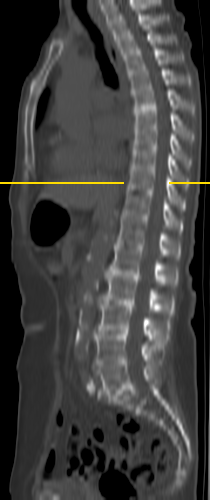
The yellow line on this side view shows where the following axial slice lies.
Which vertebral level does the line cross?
The line crosses the T10 vertebral body.
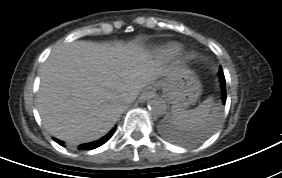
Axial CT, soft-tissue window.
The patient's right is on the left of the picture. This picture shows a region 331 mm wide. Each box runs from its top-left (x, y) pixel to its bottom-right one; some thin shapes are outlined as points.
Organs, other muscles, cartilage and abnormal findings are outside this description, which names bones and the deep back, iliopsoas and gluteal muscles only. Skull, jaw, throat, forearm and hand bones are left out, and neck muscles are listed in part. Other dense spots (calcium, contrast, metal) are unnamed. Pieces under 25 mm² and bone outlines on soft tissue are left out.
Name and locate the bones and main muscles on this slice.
Part of T9 at (134, 149) to (137, 159). The T10 vertebra is at (113, 109) to (156, 151). Left rib 5 at (183, 27) to (189, 34). The left rib 6 is at (210, 44) to (221, 55). Left rib 7: (224, 69) to (229, 83). The left rib 8 is at (225, 97) to (229, 115). Left rib 9 at (195, 134) to (218, 151). Left rib 10 at (157, 137) to (183, 152). Right rib 5 at (65, 36) to (71, 41). The right rib 6 is at (39, 49) to (48, 62). Right rib 7: (34, 78) to (38, 92). Right rib 8 at (34, 110) to (40, 125). Right rib 9 at (52, 142) to (75, 156). The right rib 10 is at outline (119, 127) (121, 133) (111, 147) (100, 152) (89, 153) (91, 150) (99, 148) (106, 143) (115, 134). Left paraspinal muscles: (139, 148) to (170, 161). Right paraspinal muscles at (101, 147) to (132, 160).